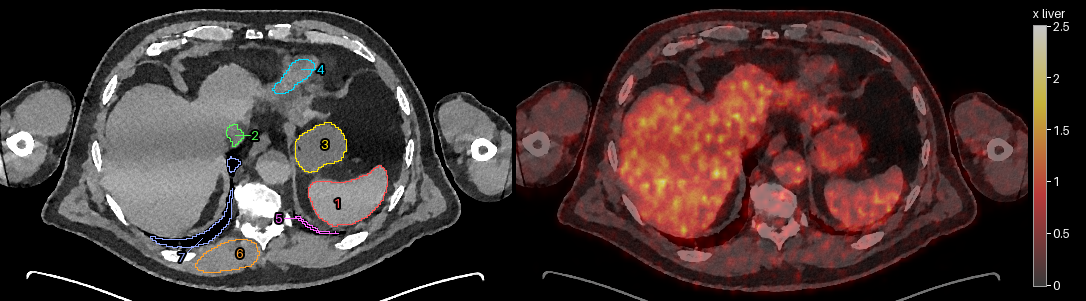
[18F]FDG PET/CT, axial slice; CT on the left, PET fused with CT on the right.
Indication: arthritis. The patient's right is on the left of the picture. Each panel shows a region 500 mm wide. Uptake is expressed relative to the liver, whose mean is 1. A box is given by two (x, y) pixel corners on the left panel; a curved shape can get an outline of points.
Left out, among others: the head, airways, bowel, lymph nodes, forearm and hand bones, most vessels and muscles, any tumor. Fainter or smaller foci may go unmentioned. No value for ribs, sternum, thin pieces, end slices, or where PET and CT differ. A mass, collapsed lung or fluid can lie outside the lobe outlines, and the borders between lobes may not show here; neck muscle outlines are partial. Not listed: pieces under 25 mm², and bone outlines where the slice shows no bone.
Level of the lung bases and upper abdomen.
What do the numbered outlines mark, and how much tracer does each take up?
1: spleen, mean uptake 0.7 times the liver's
2: inferior vena cava
3: stomach, mean uptake 0.7 times the liver's
4: right ventricle
5: left lower lobe
6: right deep back muscles, mean uptake 0.3 times the liver's
7: right lower lobe
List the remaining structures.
Liver: (103, 62)-(266, 237) and (296, 109)-(317, 121); here 1.0 times the whole liver's mean
Aorta: (256, 150)-(289, 183); mean uptake 0.7 times the liver's
Left deep back muscles: (268, 236)-(331, 266); mean uptake 0.3 times the liver's
Left humerus: (471, 138)-(496, 161); mean uptake 0.2 times the liver's
Right humerus: (6, 132)-(33, 155); mean uptake 0.1 times the liver's
Sternum: (246, 29)-(262, 37)
Vertebrae (parts of two levels): (236, 184)-(281, 229) and (242, 222)-(255, 230) and (242, 230)-(281, 249); mean uptake 0.6 times the liver's
Right ribs: (103, 76)-(116, 102) and (92, 140)-(100, 170) and (106, 196)-(125, 224) and (234, 220)-(238, 227) and (161, 251)-(194, 261)
Left ribs: (355, 42)-(373, 61) and (397, 86)-(408, 113) and (406, 139)-(413, 165) and (389, 186)-(404, 210) and (284, 213)-(292, 226) and (335, 231)-(367, 249)